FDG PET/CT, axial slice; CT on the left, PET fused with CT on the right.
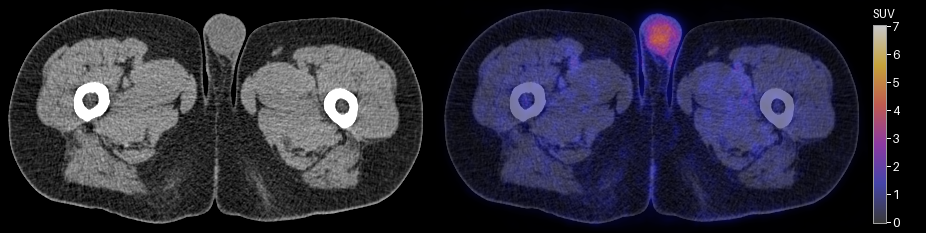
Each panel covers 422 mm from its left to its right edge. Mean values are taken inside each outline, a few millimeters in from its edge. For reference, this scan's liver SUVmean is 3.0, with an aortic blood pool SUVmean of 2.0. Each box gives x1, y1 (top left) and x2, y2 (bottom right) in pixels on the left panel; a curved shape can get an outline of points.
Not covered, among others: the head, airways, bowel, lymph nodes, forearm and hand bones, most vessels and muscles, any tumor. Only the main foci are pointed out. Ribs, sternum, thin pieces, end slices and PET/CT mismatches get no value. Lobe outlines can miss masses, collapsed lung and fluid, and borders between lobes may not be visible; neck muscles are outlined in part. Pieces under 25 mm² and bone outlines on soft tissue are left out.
Upper thighs.
[{"structure": "left gluteus maximus", "location": "x1=308 y1=144 x2=355 y2=185", "uptake": "SUVmean about 0.7"}, {"structure": "right gluteus maximus", "location": "x1=70 y1=137 x2=137 y2=190", "uptake": "SUVmean about 0.6"}, {"structure": "left femur", "location": "x1=324 y1=87 x2=357 y2=127", "uptake": "SUVmean about 0.8"}, {"structure": "right femur", "location": "x1=74 y1=81 x2=109 y2=120", "uptake": "SUVmean about 0.9"}]